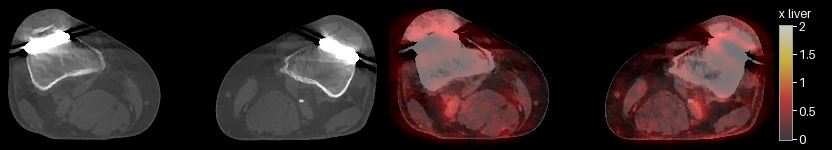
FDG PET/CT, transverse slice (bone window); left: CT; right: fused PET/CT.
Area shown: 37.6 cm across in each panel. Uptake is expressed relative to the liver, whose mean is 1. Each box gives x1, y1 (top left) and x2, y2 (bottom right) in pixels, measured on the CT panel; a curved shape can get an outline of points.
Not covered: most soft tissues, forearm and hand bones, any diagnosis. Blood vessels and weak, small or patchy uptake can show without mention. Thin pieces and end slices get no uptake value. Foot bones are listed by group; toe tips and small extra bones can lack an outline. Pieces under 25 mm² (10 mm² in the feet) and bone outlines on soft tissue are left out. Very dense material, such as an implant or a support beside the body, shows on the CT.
Thighs.
Structures:
- Left femur: x1=279 y1=33 x2=363 y2=98; mean uptake 0.2 times the liver's
- Right femur: x1=23 y1=25 x2=105 y2=90; mean uptake 0.2 times the liver's
- Left patella: x1=322 y1=24 x2=335 y2=32
- Right patella: x1=27 y1=19 x2=54 y2=32